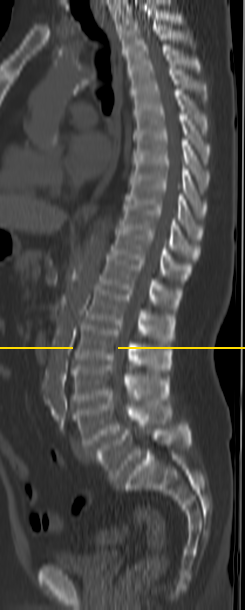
Sagittal CT along the spine; the yellow line, broken over the vertebra, marks the level of the next picture.
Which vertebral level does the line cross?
The line runs through the body of L2.
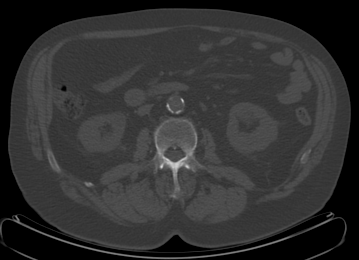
Transverse CT slice, bone window.
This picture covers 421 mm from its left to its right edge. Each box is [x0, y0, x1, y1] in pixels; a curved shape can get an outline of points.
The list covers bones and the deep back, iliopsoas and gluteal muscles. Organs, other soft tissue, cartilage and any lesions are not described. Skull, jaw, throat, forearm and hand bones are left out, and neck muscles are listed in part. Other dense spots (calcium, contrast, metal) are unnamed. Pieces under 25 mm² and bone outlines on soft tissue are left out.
Labeled structures:
L2 vertebra: [152, 118, 202, 191]
Right 11th rib: [47, 150, 58, 171]
Right 12th rib: [85, 182, 92, 186]
Left deep back muscles: [181, 174, 243, 220]
Right deep back muscles: [105, 175, 170, 220]
Left psoas: [202, 131, 216, 161]
Right psoas: [135, 130, 148, 158]